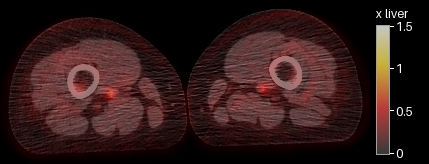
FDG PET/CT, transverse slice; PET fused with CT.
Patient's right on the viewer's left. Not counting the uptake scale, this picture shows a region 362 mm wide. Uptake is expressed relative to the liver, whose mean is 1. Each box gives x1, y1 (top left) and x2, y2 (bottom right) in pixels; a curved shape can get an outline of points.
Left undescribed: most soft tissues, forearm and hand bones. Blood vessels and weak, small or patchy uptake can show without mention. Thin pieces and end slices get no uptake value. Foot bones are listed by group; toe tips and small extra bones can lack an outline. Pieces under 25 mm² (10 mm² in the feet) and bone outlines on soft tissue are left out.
The slice passes through the thighs.
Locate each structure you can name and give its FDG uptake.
| Structure | Location | Uptake |
|---|---|---|
| left femur | x1=269 y1=56 x2=301 y2=89 | about 0.2 x liver |
| right femur | x1=67 y1=64 x2=99 y2=98 | about 0.2 x liver |